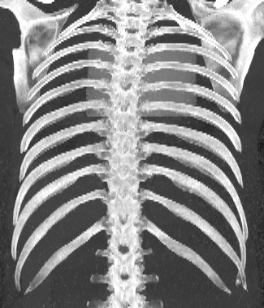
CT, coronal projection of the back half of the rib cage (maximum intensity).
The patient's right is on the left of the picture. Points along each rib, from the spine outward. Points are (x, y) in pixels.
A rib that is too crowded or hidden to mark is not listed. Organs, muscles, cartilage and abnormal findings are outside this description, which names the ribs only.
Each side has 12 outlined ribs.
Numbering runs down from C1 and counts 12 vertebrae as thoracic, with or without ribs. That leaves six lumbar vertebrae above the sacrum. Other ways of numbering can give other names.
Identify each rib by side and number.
Left 1st rib: (165, 7)
Right 2nd rib: (82, 20)
Left 2nd rib: (162, 18)
Right 3rd rib: (103, 29) (82, 30)
Left 3rd rib: (161, 30)
Right 4th rib: (101, 46) (80, 47) (59, 54)
Left 4th rib: (159, 47) (180, 47) (201, 51)
Right 5th rib: (99, 64) (78, 64) (56, 72)
Left 5th rib: (157, 66) (178, 66) (198, 69)
Right 6th rib: (97, 83) (76, 84) (54, 92)
Left 6th rib: (155, 86) (176, 85) (196, 90)
Right 7th rib: (95, 105) (74, 107) (53, 116)
Left 7th rib: (153, 105) (174, 106) (195, 111)
Right 8th rib: (94, 126) (73, 130) (52, 139)
Left 8th rib: (153, 127) (173, 129) (194, 137)
Right 9th rib: (94, 149) (73, 154) (52, 164)
Left 9th rib: (152, 148) (173, 152) (194, 160)
Right 10th rib: (94, 169) (73, 176) (52, 188)
Left 10th rib: (152, 170) (173, 175) (194, 186)
Right 11th rib: (94, 195) (73, 203) (53, 218)
Left 11th rib: (152, 196) (174, 207) (195, 218)
Right 12th rib: (95, 228) (75, 243) (54, 260)
Left 12th rib: (153, 229) (175, 246) (196, 259)